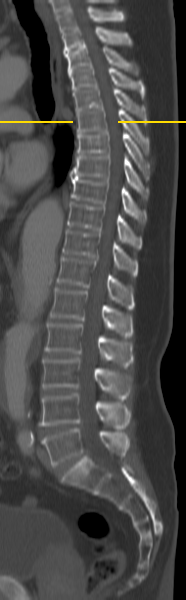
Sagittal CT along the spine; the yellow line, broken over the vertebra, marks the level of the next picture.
Level: T6.
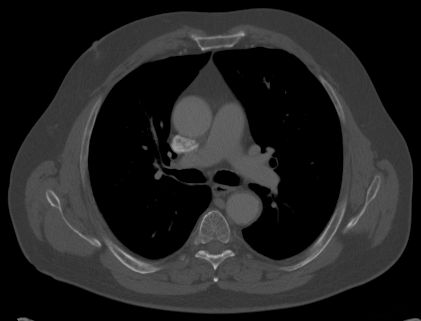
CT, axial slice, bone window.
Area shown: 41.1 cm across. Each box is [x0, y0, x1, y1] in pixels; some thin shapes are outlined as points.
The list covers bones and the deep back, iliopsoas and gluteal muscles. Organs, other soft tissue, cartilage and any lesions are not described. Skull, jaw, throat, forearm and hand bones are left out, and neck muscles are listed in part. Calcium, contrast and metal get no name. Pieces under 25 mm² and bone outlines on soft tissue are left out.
Anatomy:
- T6 vertebra: [198, 211, 229, 242] and [195, 249, 235, 268]
- Left 5th rib: [321, 77, 344, 121]
- Left 6th rib: outline 344,202 343,215 334,235 318,255 292,270 279,268 295,265 309,255 336,209
- Right 5th rib: outline 99,99 100,104 87,142 86,168 82,182 82,139 91,111
- Right 6th rib: outline 105,239 133,259 160,268 154,272 136,272 111,252
- Sternum: [195, 32, 241, 50]
- Left scapula: outline 376,176 379,177 380,182 375,196 368,203 356,223 347,228 350,221 363,208 368,189
- Right scapula: outline 48,190 57,196 62,214 68,223 83,235 98,240 99,246 90,243 66,223 60,211 48,201 46,197
- Left deep back muscles: [221, 260, 257, 282]
- Right deep back muscles: [173, 260, 211, 282]